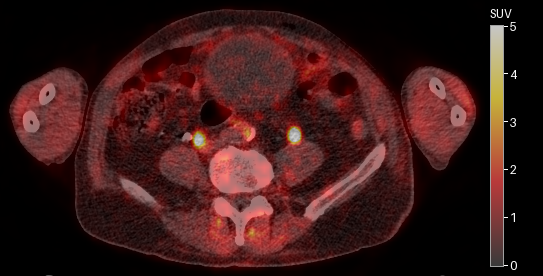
PET/CT with FDG, axial view; PET fused with CT.
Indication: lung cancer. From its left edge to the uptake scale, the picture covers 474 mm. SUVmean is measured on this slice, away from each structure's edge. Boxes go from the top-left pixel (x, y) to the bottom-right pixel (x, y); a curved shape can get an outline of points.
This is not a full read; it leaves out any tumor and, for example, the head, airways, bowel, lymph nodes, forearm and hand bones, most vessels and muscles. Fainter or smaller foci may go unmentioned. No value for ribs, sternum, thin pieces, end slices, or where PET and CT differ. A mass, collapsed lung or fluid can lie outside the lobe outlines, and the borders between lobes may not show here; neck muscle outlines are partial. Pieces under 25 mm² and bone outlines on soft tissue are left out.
Level of the iliac crests.
Urinary bladder (201, 38) to (299, 109): peak SUV 1.5 in this picture. Aorta: (233, 123) to (251, 139). Left common iliac artery: (241, 128) to (254, 139). Right common iliac artery: (220, 128) to (237, 141). Left deep back muscles (249, 214) to (303, 251): SUVmean 1.4. Right deep back muscles (167, 212) to (232, 251): SUVmean 1.1. Left psoas (275, 140) to (320, 182): SUVmean 0.9. The right psoas is at (161, 146) to (203, 185), SUVmean 0.9. Left ilium outline (380, 143) (385, 146) (385, 154) (379, 167) (341, 194) (317, 218) (312, 221) (304, 216) (313, 200) (356, 171): SUVmean 0.8. Right ilium: outline (119, 177) (140, 186) (160, 205) (149, 205) (148, 202) (136, 199) (121, 185). Vertebrae (parts of two levels), (209, 146) to (272, 191) and (252, 195) to (272, 213) and (212, 197) to (225, 210) and outline (224, 203) (238, 212) (245, 211) (252, 203) (262, 209) (262, 215) (252, 216) (243, 226) (242, 244) (238, 244) (235, 239) (235, 222) (229, 216) (221, 215), SUVmean 1.5.
There is also increased uptake at (289, 127) to (300, 141) and (194, 133) to (203, 145) (brightest of these: peak above SUV 5, the top of the scale).